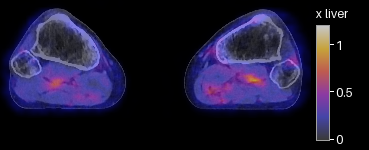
FDG PET/CT, transverse slice; PET fused with CT.
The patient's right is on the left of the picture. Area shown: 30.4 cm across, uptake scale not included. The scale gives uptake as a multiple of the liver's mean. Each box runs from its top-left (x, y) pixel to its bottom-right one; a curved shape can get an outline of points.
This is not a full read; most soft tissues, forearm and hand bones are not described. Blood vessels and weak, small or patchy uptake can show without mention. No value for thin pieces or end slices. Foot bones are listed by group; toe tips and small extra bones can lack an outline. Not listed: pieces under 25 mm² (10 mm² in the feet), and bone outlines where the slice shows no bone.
Lower legs.
Left fibula (270, 60) to (299, 88): about 0.1 x liver. Right fibula (11, 50) to (41, 77): about 0.1 x liver. Left tibia (217, 14) to (283, 63): about 0.1 x liver. The right tibia is at (31, 14) to (99, 69), about 0.1 x liver.